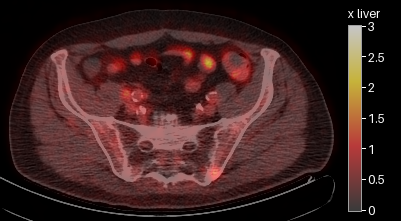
18F-FDG PET/CT, transverse slice; PET fused with CT.
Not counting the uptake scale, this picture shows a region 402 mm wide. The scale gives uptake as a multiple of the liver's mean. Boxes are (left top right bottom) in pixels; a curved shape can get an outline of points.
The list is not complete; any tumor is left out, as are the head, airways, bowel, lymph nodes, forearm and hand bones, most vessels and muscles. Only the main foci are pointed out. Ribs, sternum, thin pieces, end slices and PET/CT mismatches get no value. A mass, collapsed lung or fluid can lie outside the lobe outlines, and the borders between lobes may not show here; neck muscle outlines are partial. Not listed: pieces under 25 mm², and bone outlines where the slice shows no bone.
Pelvis.
On this slice:
- Left iliac artery: (206 93 212 100)
- Right iliac artery: (131 90 141 101)
- Left iliac vein: (202 104 214 115)
- Right iliac vein: (125 101 135 113)
- Left deep back muscles: (176 183 195 193)
- Right deep back muscles: (136 177 161 193); mean uptake 0.4 times the liver's
- Left gluteus maximus: outline 292,138 298,138 302,147 299,154 285,166 223,190 215,189 219,181 240,166; mean uptake 0.3 times the liver's
- Right gluteus maximus: (39 146 124 193); mean uptake 0.3 times the liver's
- Left gluteus medius: outline 287,72 296,76 304,93 305,108 301,126 268,147 236,160 236,153 288,104; mean uptake 0.3 times the liver's
- Right gluteus medius: outline 36,82 43,85 47,104 53,114 65,125 95,143 99,150 96,157 84,156 38,137 31,119 31,93; mean uptake 0.3 times the liver's
- Left gluteus minimus: outline 277,64 284,73 284,103 271,118 253,128 251,126 254,121 273,98 273,73; mean uptake 0.3 times the liver's
- Right gluteus minimus: outline 49,69 53,71 60,101 85,126 85,131 61,117 50,103 47,85; mean uptake 0.4 times the liver's
- Left iliopsoas: (212 61 265 117); mean uptake 0.3 times the liver's
- Right iliopsoas: (68 71 125 115); mean uptake 0.4 times the liver's
- Left ilium: outline 263,49 270,49 278,54 271,76 271,100 247,126 220,174 208,182 211,152 222,124 221,120 245,114 255,105 261,94 266,69 261,54; mean uptake 0.6 times the liver's
- Right ilium: outline 61,50 66,51 64,70 73,99 96,116 111,117 111,124 126,159 126,179 113,172 90,126 63,104 58,91 56,66 50,57; mean uptake 0.6 times the liver's
- Sacrum: (112 115 221 186); mean uptake 0.4 times the liver's